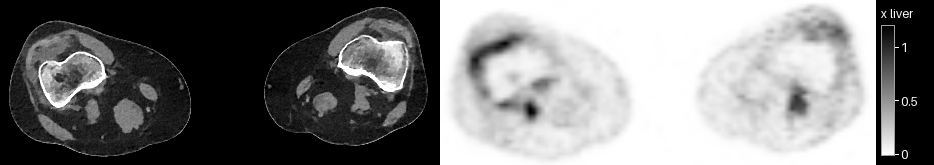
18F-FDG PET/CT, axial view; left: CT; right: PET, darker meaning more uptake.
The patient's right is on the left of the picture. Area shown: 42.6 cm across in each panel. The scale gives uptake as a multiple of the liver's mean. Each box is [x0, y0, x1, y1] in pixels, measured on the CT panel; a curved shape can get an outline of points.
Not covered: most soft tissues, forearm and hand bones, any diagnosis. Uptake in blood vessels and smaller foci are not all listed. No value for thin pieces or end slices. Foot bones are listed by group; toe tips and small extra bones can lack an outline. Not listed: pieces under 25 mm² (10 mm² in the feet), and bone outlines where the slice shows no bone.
Level of the knees.
Outlined structures:
- Left femur: [338, 34, 409, 92]; mean uptake 0.1 times the liver's
- Right femur: [38, 50, 106, 107]; mean uptake 0.1 times the liver's